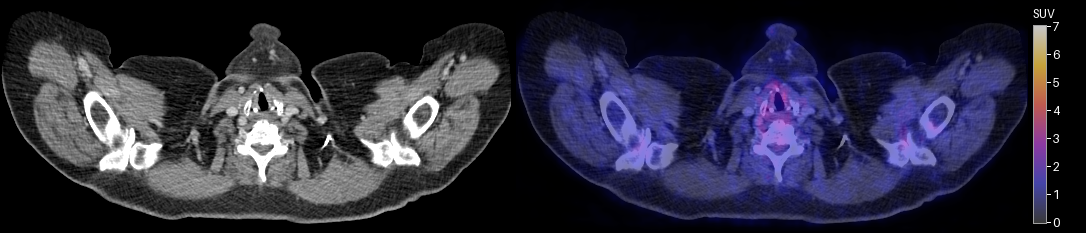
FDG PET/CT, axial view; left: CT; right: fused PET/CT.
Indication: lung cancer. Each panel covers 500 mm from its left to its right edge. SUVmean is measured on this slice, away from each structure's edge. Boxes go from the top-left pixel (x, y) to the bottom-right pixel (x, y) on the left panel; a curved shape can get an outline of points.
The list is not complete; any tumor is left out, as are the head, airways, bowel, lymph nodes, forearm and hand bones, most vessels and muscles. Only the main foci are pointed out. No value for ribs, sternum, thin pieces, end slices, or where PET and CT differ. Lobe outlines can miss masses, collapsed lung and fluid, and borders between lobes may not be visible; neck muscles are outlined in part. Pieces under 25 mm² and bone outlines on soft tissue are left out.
Level of the middle cervical spine.
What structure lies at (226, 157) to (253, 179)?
Right deep back muscles (part), SUVmean 1.3.
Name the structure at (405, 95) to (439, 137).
Left humerus, SUVmean 1.3.
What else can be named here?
Left clavicle: (363, 141) to (393, 165); SUVmean 1.5
Cervical vertebra: outline (258, 122) (274, 125) (279, 142) (291, 140) (286, 152) (276, 153) (264, 166) (264, 181) (259, 176) (256, 160) (248, 153) (238, 152) (238, 146) (247, 139) (245, 134); SUVmean 1.8
Right scapula: (100, 130) to (133, 169); SUVmean 1.4
Right humerus: (83, 91) to (129, 146); SUVmean 1.3
Right clavicle: (130, 143) to (160, 168); SUVmean 1.3
Left deep back muscles (part): (268, 157) to (291, 182); SUVmean 1.1
Left scapula: (390, 131) to (418, 164); SUVmean 1.2